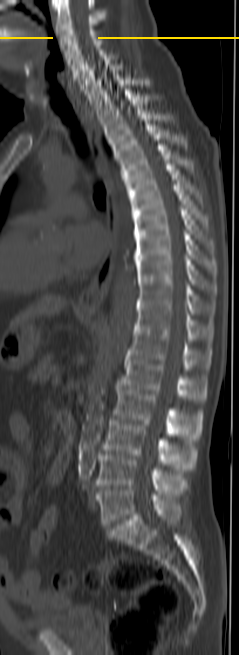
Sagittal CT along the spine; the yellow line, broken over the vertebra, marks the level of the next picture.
The slice is at C3.
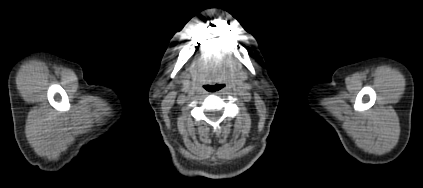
Axial CT, soft-tissue window.
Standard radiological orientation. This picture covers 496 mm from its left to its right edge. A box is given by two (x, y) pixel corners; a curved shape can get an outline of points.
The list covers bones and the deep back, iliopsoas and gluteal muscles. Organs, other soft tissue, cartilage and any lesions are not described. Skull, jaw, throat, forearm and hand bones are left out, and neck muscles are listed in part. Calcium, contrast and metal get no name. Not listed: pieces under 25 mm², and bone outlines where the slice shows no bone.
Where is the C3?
At (192, 95)-(237, 130) and (189, 101)-(196, 106).
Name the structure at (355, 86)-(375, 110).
Left humerus.
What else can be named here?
Right humerus: (47, 84)-(68, 110)